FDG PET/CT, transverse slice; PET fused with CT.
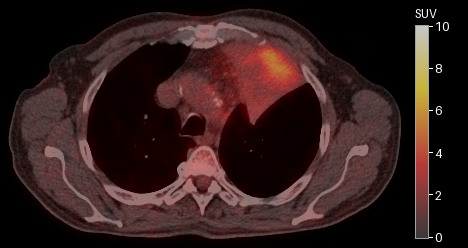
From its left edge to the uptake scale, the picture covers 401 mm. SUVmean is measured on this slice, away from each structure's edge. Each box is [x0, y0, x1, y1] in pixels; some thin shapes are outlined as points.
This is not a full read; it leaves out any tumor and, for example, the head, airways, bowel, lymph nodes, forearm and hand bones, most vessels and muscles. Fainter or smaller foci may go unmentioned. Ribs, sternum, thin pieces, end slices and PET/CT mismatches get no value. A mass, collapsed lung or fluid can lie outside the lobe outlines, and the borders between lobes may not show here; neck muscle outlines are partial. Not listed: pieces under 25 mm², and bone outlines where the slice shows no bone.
Chest.
The left upper lobe is at [219, 85, 321, 195], SUVmean 0.4. The right upper lobe is at [88, 45, 193, 192], SUVmean 0.5. The aorta is at [185, 79, 196, 90]. Left deep back muscles [208, 199, 239, 220]: SUVmean 0.8. Right deep back muscles, [166, 198, 196, 218], SUVmean 1.0. The left scapula is at outline 360,145 367,146 366,153 353,155 347,162 340,183 315,202 313,209 320,216 294,224 294,218 304,213 318,195 340,179 350,150. The right scapula is at outline 47,146 62,153 68,182 104,217 120,221 121,225 86,218 93,212 91,206 66,183 60,160 45,154. Sternum at [190, 24, 222, 47]. The vertebrae (parts of two levels) are at [185, 147, 219, 177] and [165, 181, 195, 203] and [208, 181, 219, 190] and [220, 191, 235, 204] and [193, 195, 212, 212], SUVmean 2.2. Right ribs at [83, 73, 104, 110] and [80, 141, 95, 170] and outline 181,164 185,166 184,181 159,204 125,203 106,189 107,185 139,194 161,190 178,179. Left ribs at [302, 67, 326, 101] and [320, 125, 329, 155] and outline 220,171 232,187 265,202 299,179 309,176 309,180 298,194 284,203 241,204 219,182.
There is a focus of increased uptake in the chest, left of the midline (peak SUV 5.5 in this picture), at [243, 47, 297, 89].